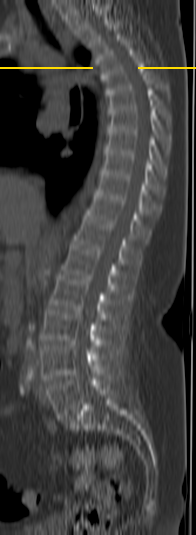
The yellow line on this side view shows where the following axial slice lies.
The line crosses the T4 vertebral body.
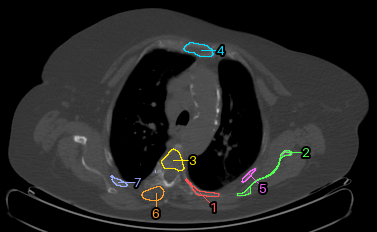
Transverse CT slice, bone window.
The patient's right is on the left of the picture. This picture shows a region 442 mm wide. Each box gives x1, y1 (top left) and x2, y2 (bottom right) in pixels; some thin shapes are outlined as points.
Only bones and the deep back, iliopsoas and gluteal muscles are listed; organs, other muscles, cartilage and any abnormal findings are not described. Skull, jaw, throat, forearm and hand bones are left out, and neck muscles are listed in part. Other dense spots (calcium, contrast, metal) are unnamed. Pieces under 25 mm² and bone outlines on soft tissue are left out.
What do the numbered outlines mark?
1: left rib 5
2: left scapula
3: T4
4: sternum
5: left rib 4
6: right paraspinal muscles
7: right rib 5
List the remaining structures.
Part of T5: outline 162,170 162,177 167,183 172,182 178,175 180,183 186,186 190,193 187,193 177,184 168,187 156,184 146,188 145,184
Left rib 3: x1=262 y1=133 x2=266 y2=151
Right rib 3: x1=107 y1=111 x2=110 y2=129
Right rib 4: x1=105 y1=149 x2=111 y2=165
Right scapula: outline 76,135 84,136 86,138 86,146 83,158 86,164 98,170 116,190 115,192 108,191 103,178 96,172 88,169 83,164 82,157 84,152 84,145 74,140 74,136
Left paraspinal muscles: x1=171 y1=188 x2=191 y2=201